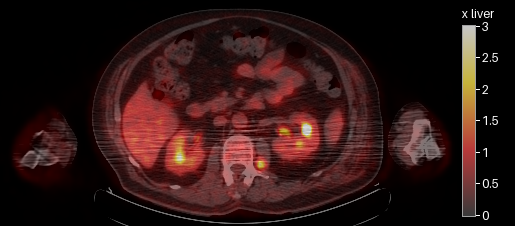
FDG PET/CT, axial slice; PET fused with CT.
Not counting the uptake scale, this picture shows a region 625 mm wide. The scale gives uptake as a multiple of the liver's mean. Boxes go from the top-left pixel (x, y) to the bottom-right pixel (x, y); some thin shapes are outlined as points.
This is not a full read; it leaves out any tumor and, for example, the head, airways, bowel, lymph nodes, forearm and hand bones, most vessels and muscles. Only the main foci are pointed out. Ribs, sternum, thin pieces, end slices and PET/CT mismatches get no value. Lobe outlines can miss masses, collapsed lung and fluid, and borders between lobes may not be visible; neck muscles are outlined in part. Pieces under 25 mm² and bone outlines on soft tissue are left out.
The slice passes through the abdomen.
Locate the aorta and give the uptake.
At (231, 112) to (247, 127); mean uptake 0.6 times the liver's.
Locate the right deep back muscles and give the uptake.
At (182, 179) to (232, 203); mean uptake 0.4 times the liver's.
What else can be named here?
Right psoas: (207, 147) to (218, 171)
Left psoas: (256, 142) to (268, 167); mean uptake 0.8 times the liver's
Left humerus: (404, 120) to (430, 161); mean uptake 0.3 times the liver's
Vertebrae (parts of two levels): (223, 135) to (267, 184) and (229, 178) to (231, 183); mean uptake 0.8 times the liver's
Left kidney: (272, 112) to (319, 159); mean uptake 1.4 times the liver's
Right ribs: (129, 157) to (137, 166) and (170, 186) to (179, 188)
Pancreas: (207, 97) to (232, 111); mean uptake 0.5 times the liver's
Liver: (123, 82) to (178, 167); mean uptake on this slice 1.0 times the whole liver's mean
Inferior vena cava: (214, 116) to (226, 125)
Left deep back muscles: (244, 178) to (295, 200); mean uptake 0.3 times the liver's
Right kidney: (164, 130) to (204, 172); mean uptake 1.5 times the liver's
Spleen: (325, 109) to (342, 143); mean uptake 0.7 times the liver's
On PET there is increased uptake at (302, 123) to (311, 136), in or next to the left kidney (peak over 3 x liver, where the scale ends). On PET there is increased uptake at (175, 150) to (183, 162), in or next to the right kidney (peak over 3 x liver, where the scale ends).